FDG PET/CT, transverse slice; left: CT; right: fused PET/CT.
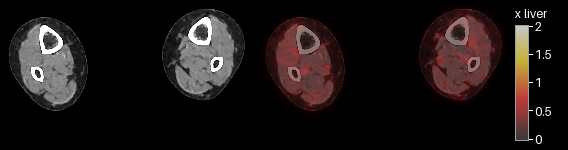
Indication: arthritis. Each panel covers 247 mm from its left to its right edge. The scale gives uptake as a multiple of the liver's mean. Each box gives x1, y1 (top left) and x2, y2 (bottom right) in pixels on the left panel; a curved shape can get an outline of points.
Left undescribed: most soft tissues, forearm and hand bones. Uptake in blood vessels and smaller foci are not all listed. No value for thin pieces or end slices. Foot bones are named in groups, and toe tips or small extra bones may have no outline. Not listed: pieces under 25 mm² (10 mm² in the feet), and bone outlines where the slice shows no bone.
The slice passes through the lower legs.
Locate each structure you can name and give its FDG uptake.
Left fibula: x1=210 y1=56 x2=223 y2=72. Right fibula: x1=31 y1=67 x2=43 y2=81. Left tibia, x1=189 y1=16 x2=212 y2=46, mean uptake 0.1 times the liver's. The right tibia is at x1=38 y1=25 x2=62 y2=55, mean uptake 0.1 times the liver's.